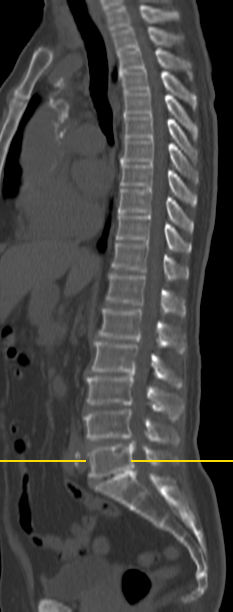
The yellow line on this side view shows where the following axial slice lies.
The line runs through the body of L5.
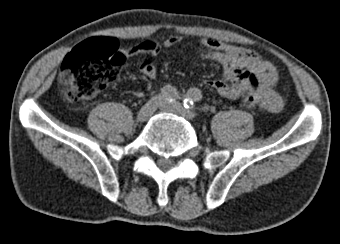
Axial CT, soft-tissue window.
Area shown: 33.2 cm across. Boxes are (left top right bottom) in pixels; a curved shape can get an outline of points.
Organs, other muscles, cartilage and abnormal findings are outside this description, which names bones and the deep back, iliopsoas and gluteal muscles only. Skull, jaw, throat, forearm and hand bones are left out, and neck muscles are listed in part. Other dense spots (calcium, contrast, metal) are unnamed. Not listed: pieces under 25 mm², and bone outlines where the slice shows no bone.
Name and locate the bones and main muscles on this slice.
L5 vertebra at (125 113 196 157) and outline 147,159 162,173 178,169 183,164 192,175 174,178 167,184 167,202 164,205 157,200 159,184 156,179 137,171. Left ilium: outline 310,103 320,110 318,134 307,142 274,152 245,166 233,179 223,202 208,208 208,189 217,173 233,158 234,150 260,149 275,143 290,131 305,104. Right ilium: outline 27,98 32,98 60,129 98,144 118,183 115,202 102,194 99,176 81,152 20,122 20,104. The sacrum is at (204 150 229 168) and (107 144 126 158). Left deep back muscles at (171 183 201 217). Right deep back muscles at (122 173 156 212). The left gluteus medius is at outline 304,144 310,144 312,148 297,168 244,194 231,192 237,179 251,167. Right gluteus medius: outline 30,130 69,147 86,159 95,175 95,185 85,185 45,157 28,137. Left iliopsoas at (211 110 297 148). Right psoas: (88 103 132 138). The right iliacus is at (53 118 87 134).